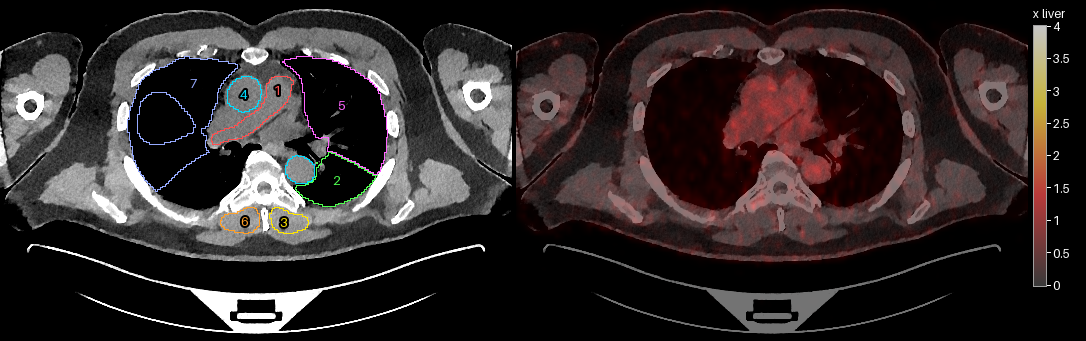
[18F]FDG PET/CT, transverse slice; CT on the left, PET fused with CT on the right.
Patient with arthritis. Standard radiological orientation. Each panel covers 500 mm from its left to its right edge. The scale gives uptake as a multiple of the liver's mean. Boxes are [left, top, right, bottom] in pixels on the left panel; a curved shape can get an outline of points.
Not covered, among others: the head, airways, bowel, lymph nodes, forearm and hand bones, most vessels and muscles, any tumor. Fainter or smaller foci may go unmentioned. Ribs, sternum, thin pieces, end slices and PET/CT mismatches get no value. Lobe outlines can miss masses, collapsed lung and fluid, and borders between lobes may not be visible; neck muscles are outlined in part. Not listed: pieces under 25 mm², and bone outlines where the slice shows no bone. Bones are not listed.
Chest.
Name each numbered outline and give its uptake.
1: pulmonary artery, mean uptake 0.8 times the liver's
2: left lower lobe, mean uptake 0.3 times the liver's
3: left deep back muscles, mean uptake 0.3 times the liver's
4: aorta, mean uptake 0.9 times the liver's
5: left upper lobe, mean uptake 0.2 times the liver's
6: right deep back muscles, mean uptake 0.2 times the liver's
7: right upper lobe, mean uptake 0.2 times the liver's
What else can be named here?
Right lower lobe: [156, 144, 260, 209]; mean uptake 0.3 times the liver's
Right middle lobe: [138, 93, 194, 143]